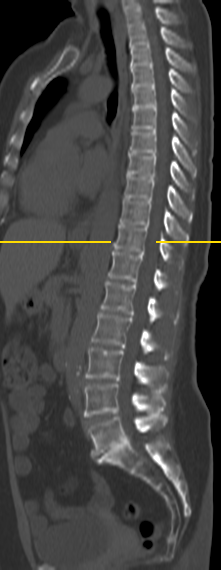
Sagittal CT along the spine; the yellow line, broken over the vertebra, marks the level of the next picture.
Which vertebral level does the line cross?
The slice is at T11.
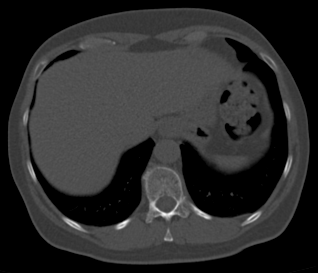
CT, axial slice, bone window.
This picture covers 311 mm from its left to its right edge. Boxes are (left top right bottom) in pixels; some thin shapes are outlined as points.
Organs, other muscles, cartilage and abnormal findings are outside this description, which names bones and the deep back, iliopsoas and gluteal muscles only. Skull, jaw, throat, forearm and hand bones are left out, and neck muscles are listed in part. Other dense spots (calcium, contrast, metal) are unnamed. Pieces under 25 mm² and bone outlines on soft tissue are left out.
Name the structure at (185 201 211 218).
Left 11th rib.
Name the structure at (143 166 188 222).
T11 vertebra.
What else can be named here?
Right 11th rib: (115 218 130 228)
Left 7th rib: (260 54 276 71)
Right 7th rib: (34 61 45 79)
Part of T10: (165 228 171 241)
Left 9th rib: (283 155 291 177)
Left deep back muscles: (174 217 231 242)
Right 10th rib: (63 218 87 231)
Left 8th rib: (283 102 290 119)
Left 10th rib: (242 212 261 225)
Right deep back muscles: (106 222 164 247)
Right 9th rib: (28 162 36 182)
Right 8th rib: (23 111 27 125)